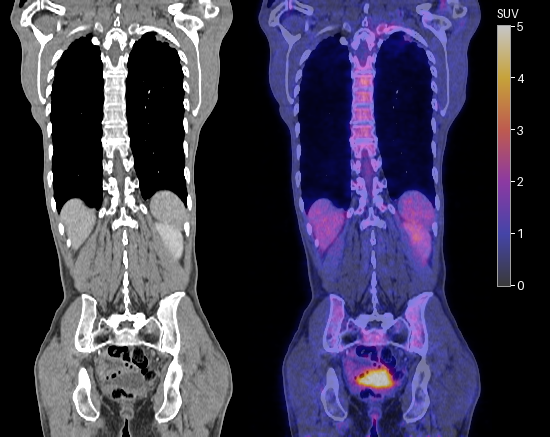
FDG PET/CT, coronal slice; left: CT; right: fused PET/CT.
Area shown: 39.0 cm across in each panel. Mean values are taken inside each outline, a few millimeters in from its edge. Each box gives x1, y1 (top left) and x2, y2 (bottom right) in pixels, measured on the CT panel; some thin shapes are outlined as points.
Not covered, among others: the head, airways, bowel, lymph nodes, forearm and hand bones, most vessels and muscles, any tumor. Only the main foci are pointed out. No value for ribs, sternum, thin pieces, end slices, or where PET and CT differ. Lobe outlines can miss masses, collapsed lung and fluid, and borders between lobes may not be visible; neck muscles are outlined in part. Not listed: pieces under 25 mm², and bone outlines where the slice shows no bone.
The plane lies in the back part of the trunk.
| Structure | Location | Uptake |
|---|---|---|
| left kidney | x1=156 y1=223 x2=182 y2=258 | mean SUV 2.2 |
| liver | x1=60 y1=199 x2=95 y2=248 | mean SUV 1.8 |
| lower lobe of the left lung | x1=126 y1=54 x2=186 y2=203 | mean SUV 0.4 |
| lower lobe of the right lung | x1=51 y1=84 x2=102 y2=211 | mean SUV 0.4 |
| upper lobe of the left lung | x1=131 y1=32 x2=182 y2=78 | mean SUV 0.6 |
| upper lobe of the right lung | x1=51 y1=36 x2=102 y2=104 | mean SUV 0.4 |
| spleen | x1=149 y1=191 x2=184 y2=230 | mean SUV 1.7 |
| left paraspinal muscles | x1=129 y1=221 x2=161 y2=305 and x1=120 y1=2 x2=137 y2=27 | mean SUV 0.7 |
| right paraspinal muscles | x1=91 y1=227 x2=122 y2=312 and x1=95 y1=6 x2=114 y2=31 | mean SUV 0.6 |
| left gluteus maximus | x1=182 y1=354 x2=227 y2=436 | mean SUV 0.6 |
| right gluteus maximus | x1=38 y1=341 x2=79 y2=436 | mean SUV 0.6 |
| left gluteus medius | x1=179 y1=298 x2=206 y2=363 | mean SUV 0.7 |
| right gluteus medius | x1=61 y1=298 x2=81 y2=355 | mean SUV 0.7 |
| left iliac bone and ischium | x1=155 y1=293 x2=184 y2=423 | mean SUV 1.2 |
| right iliac bone | x1=74 y1=294 x2=95 y2=352 | mean SUV 1.4 |
| right pelvic bone | x1=73 y1=368 x2=98 y2=421 | mean SUV 0.8 |
| sacrum | x1=90 y1=317 x2=161 y2=350 | mean SUV 1.1 |
| left clavicle | x1=168 y1=4 x2=181 y2=14 | mean SUV 0.7 |
| right clavicle | x1=40 y1=0 x2=64 y2=14 | mean SUV 0.8 |
| left humerus | x1=199 y1=2 x2=217 y2=18 | mean SUV 0.5 |
| left scapula | outline 177,11 183,11 186,15 194,15 202,23 197,30 200,102 195,113 193,111 199,102 197,54 191,39 174,22 174,15 and x1=199 y1=0 x2=209 y2=5 | mean SUV 1.0 |
| right scapula | outline 58,23 59,27 56,30 56,35 54,35 53,38 49,38 43,45 39,56 39,93 44,99 44,102 41,102 38,95 37,87 38,54 40,52 40,43 35,37 32,29 32,24 42,34 47,36 54,31 54,28 57,27 and x1=21 y1=0 x2=39 y2=25 | mean SUV 0.6 |
| vertebrae (parts of 17 levels) | x1=115 y1=4 x2=119 y2=12 and x1=113 y1=17 x2=119 y2=25 and x1=95 y1=23 x2=101 y2=31 and x1=127 y1=24 x2=138 y2=35 and x1=105 y1=28 x2=126 y2=40 and x1=103 y1=39 x2=111 y2=50 and x1=118 y1=39 x2=125 y2=50 and x1=104 y1=56 x2=124 y2=72 and x1=104 y1=75 x2=124 y2=91 and x1=103 y1=90 x2=124 y2=108 and x1=102 y1=107 x2=126 y2=123 and x1=103 y1=126 x2=126 y2=142 and x1=104 y1=141 x2=126 y2=157 and x1=123 y1=158 x2=128 y2=170 and x1=108 y1=161 x2=112 y2=172 and x1=125 y1=176 x2=133 y2=202 and x1=108 y1=178 x2=117 y2=203 and x1=129 y1=197 x2=137 y2=211 and x1=107 y1=199 x2=114 y2=215 and x1=115 y1=206 x2=133 y2=226 and x1=132 y1=219 x2=137 y2=228 and x1=112 y1=221 x2=116 y2=230 and x1=122 y1=231 x2=126 y2=243 and x1=123 y1=251 x2=126 y2=267 and x1=123 y1=272 x2=126 y2=290 and x1=124 y1=291 x2=128 y2=307 and x1=113 y1=309 x2=142 y2=322 | mean SUV 1.9 |
| right ribs | x1=71 y1=28 x2=83 y2=33 and x1=92 y1=38 x2=98 y2=44 and x1=52 y1=51 x2=60 y2=63 and x1=101 y1=53 x2=104 y2=61 and x1=48 y1=71 x2=53 y2=82 and x1=46 y1=86 x2=51 y2=97 and x1=46 y1=105 x2=50 y2=115 and x1=47 y1=124 x2=51 y2=136 and x1=102 y1=141 x2=103 y2=145 and x1=49 y1=144 x2=51 y2=158 and x1=102 y1=161 x2=106 y2=170 and x1=48 y1=171 x2=51 y2=185 and x1=102 y1=182 x2=106 y2=188 and x1=51 y1=197 x2=55 y2=209 and x1=58 y1=223 x2=63 y2=233 | - |
| left ribs | outline 143,26 149,26 150,28 156,28 157,30 164,30 165,32 168,32 175,39 175,42 178,43 178,46 177,44 174,44 172,40 154,29 150,29 144,33 137,33 and x1=129 y1=39 x2=133 y2=46 and x1=179 y1=51 x2=186 y2=63 and x1=124 y1=53 x2=127 y2=63 and x1=182 y1=68 x2=187 y2=76 and x1=183 y1=83 x2=187 y2=91 and x1=183 y1=99 x2=187 y2=110 and x1=183 y1=118 x2=186 y2=132 and x1=183 y1=141 x2=187 y2=157 and x1=129 y1=158 x2=132 y2=166 and x1=184 y1=167 x2=187 y2=181 and x1=132 y1=180 x2=137 y2=187 and x1=187 y1=195 x2=190 y2=209 and x1=184 y1=223 x2=187 y2=235 | - |
Further areas of uptake in the abdomen or pelvis: x1=111 y1=369 x2=142 y2=385; peak above the display maximum of SUV 5.